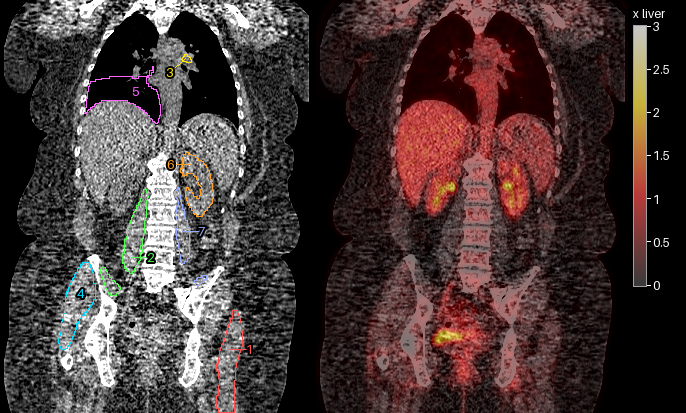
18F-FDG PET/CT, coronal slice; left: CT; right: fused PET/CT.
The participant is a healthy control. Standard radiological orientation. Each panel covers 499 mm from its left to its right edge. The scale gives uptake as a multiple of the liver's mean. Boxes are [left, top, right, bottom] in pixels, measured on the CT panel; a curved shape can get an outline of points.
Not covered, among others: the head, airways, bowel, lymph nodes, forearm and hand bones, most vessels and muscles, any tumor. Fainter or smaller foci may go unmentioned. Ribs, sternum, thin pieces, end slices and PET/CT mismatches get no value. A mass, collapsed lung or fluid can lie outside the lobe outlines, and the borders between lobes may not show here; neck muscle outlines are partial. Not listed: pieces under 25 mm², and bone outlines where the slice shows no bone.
The plane lies in the middle of the trunk.
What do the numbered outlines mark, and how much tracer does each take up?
1: left gluteus maximus, mean uptake 0.2 times the liver's
2: right iliopsoas, mean uptake 0.1 times the liver's
3: pulmonary artery
4: right gluteus medius, mean uptake 0.3 times the liver's
5: right lower lobe, mean uptake 0.3 times the liver's
6: left kidney, mean uptake 1.1 times the liver's
7: left psoas and iliacus, mean uptake 0.1 times the liver's
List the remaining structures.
Left adrenal gland: [180, 144, 183, 150]
Right adrenal gland: [142, 149, 148, 154]
Right kidney: [108, 163, 144, 216]; mean uptake 1.1 times the liver's
Liver: [80, 101, 151, 207]; mean uptake on this slice 1.1 times the whole liver's mean
Left lower lobe: [179, 78, 237, 128]; mean uptake 0.2 times the liver's
Right middle lobe: [90, 67, 132, 80]
Left upper lobe: [169, 13, 235, 90]; mean uptake 0.3 times the liver's
Right upper lobe: [93, 16, 157, 69]; mean uptake 0.2 times the liver's
Spleen: [182, 114, 237, 191]; mean uptake 0.7 times the liver's
Left atrium: [157, 78, 162, 81]
Aorta: [164, 81, 181, 154] and [166, 41, 183, 61]; mean uptake 0.8 times the liver's
Right gluteus maximus: [53, 392, 69, 412] and [54, 313, 60, 339]; mean uptake 0.2 times the liver's
Left gluteus medius: [204, 274, 231, 331]; mean uptake 0.2 times the liver's
Right gluteus minimus: outline 94,309 96,309 95,317 93,318 90,326 83,334 79,342 80,331 90,320
Left hip bone: [179, 328, 201, 387]; mean uptake 0.4 times the liver's
Left ilium: outline 216,267 223,268 221,274 205,294 199,309 198,320 194,324 183,314 183,303 191,289 197,289 207,283; mean uptake 0.5 times the liver's
Right ilium, acetabulum and ischium: [85, 253, 117, 386]; mean uptake 0.4 times the liver's
Sacrum: [144, 269, 173, 292] and [173, 286, 189, 307]; mean uptake 0.5 times the liver's
Right femur: [61, 354, 71, 370] and [84, 341, 87, 349]
Left scapula: [225, 3, 248, 27]; mean uptake 0.4 times the liver's
Right scapula: [79, 0, 102, 18]; mean uptake 0.4 times the liver's
Vertebrae (parts of 10 levels): [145, 0, 154, 0] and [166, 0, 182, 8] and [138, 1, 154, 9] and [155, 9, 166, 14] and [155, 13, 170, 30] and [159, 31, 165, 34] and [148, 149, 174, 163] and [147, 164, 175, 182] and [147, 186, 174, 203] and [147, 206, 174, 223] and [146, 227, 173, 245] and [143, 248, 172, 268]; mean uptake 0.5 times the liver's
Right ribs: [124, 3, 139, 17] and [147, 15, 152, 20] and [103, 31, 112, 37] and [94, 48, 99, 55] and [88, 64, 93, 71] and [83, 79, 88, 85] and [80, 95, 85, 102] and [80, 107, 83, 115] and [77, 126, 81, 134] and [75, 146, 79, 156] and [76, 168, 79, 175] and [82, 187, 86, 195]
Left ribs: [172, 10, 178, 17] and [211, 28, 217, 34] and [222, 48, 227, 55] and [230, 64, 234, 72] and [235, 82, 239, 88] and [237, 97, 241, 104] and [237, 110, 242, 118] and [238, 126, 242, 134] and [240, 145, 243, 153] and [239, 168, 242, 176] and [230, 190, 234, 197]
Increased uptake in or close to the left kidney lies at [188, 183, 193, 188]; peak uptake 2.4 times the liver's mean. On PET there is increased uptake at [133, 185, 137, 189], in or next to the right kidney (peak uptake 2.4 times the liver's mean).
There is also increased uptake at [120, 332, 135, 340] and [138, 334, 141, 336] (highest among them: peak uptake 2.4 times the liver's mean).